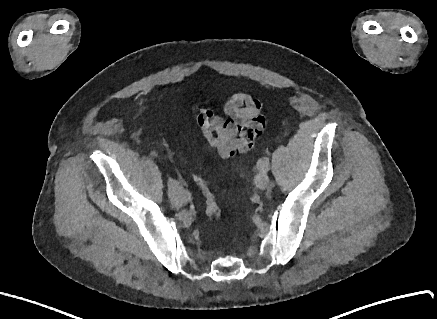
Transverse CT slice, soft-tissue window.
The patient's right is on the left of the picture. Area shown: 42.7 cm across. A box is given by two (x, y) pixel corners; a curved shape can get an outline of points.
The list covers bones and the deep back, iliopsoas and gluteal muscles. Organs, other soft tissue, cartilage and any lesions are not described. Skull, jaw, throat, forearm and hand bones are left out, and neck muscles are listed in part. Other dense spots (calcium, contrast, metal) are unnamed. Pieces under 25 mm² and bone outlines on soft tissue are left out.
Pelvic level.
Left ilium at outline (328, 123) (335, 123) (330, 143) (332, 178) (310, 205) (294, 255) (284, 264) (278, 264) (279, 211) (288, 192) (304, 178) (316, 136). The right ilium is at outline (94, 151) (115, 160) (127, 181) (158, 206) (172, 228) (177, 248) (175, 268) (170, 270) (156, 258) (136, 222) (111, 201) (104, 174) (91, 158). Sacrum: outline (274, 216) (275, 262) (266, 272) (248, 272) (240, 279) (220, 281) (207, 275) (191, 279) (179, 272) (174, 229) (190, 264) (199, 273) (207, 274) (214, 260) (227, 256) (237, 257) (245, 268) (252, 268) (261, 258) (262, 242) (270, 232). Left deep back muscles at (247, 277)-(263, 285). Right deep back muscles at (198, 280)-(215, 288). Left gluteus maximus: outline (378, 220) (381, 222) (380, 232) (360, 252) (330, 265) (300, 284) (290, 287) (281, 284) (281, 277) (298, 265) (311, 249). The right gluteus maximus is at (70, 245)-(184, 298). Left gluteus medius: (307, 139)-(384, 241). Right gluteus medius at (56, 166)-(147, 253). Left gluteus minimus: outline (341, 131) (349, 132) (357, 139) (349, 175) (334, 195) (316, 205) (319, 194) (335, 175) (333, 140). Right gluteus minimus at outline (79, 159) (92, 163) (100, 176) (104, 193) (132, 219) (135, 227) (125, 227) (91, 199) (76, 167). Left iliopsoas at (271, 116)-(324, 187). The right iliopsoas is at (97, 140)-(161, 198).